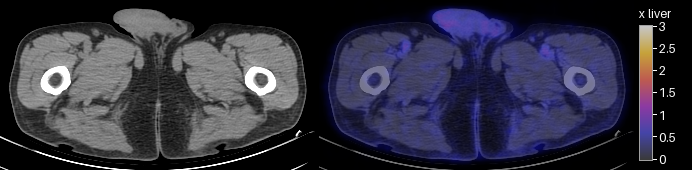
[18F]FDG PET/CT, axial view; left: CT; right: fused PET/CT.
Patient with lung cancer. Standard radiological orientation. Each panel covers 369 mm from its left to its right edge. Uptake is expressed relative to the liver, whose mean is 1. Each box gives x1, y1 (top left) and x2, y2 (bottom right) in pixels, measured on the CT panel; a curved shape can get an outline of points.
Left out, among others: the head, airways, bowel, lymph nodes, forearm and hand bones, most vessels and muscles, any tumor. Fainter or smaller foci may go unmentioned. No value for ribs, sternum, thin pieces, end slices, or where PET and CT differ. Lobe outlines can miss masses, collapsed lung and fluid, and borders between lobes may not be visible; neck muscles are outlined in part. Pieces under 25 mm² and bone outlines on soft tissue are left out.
Upper thighs.
On this slice:
Left gluteus maximus: x1=194 y1=107 x2=259 y2=144; mean uptake 0.3 times the liver's
Right gluteus maximus: x1=50 y1=111 x2=124 y2=148; mean uptake 0.3 times the liver's
Left femur: x1=245 y1=66 x2=275 y2=95; mean uptake 0.3 times the liver's
Right femur: x1=40 y1=66 x2=70 y2=94; mean uptake 0.3 times the liver's